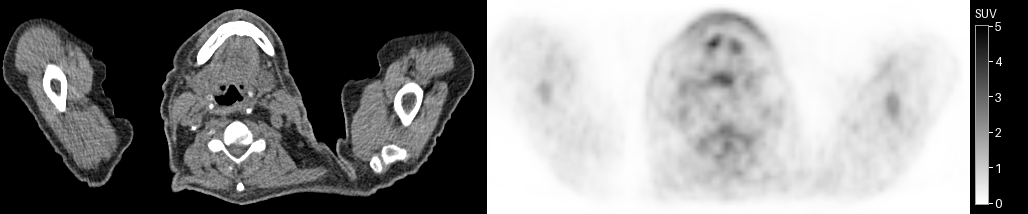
PET/CT with FDG, transverse slice; CT on the left, PET in inverted gray scale on the right.
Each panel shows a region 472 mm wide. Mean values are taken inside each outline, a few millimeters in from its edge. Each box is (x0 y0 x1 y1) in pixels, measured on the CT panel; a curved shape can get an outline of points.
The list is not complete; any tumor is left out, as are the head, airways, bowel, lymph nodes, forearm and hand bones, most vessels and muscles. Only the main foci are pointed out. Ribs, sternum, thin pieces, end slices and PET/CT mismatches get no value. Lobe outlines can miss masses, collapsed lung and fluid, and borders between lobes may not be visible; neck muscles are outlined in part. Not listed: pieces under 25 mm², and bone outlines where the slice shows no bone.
Level of the middle cervical spine.
[{"structure": "left paraspinal muscles (part)", "location": "(248 160 263 177)"}, {"structure": "left clavicle", "location": "(370 157 381 171)"}, {"structure": "left humerus", "location": "(394 82 422 126)", "uptake": "mean SUV 1.5"}, {"structure": "right humerus", "location": "(43 64 66 111)", "uptake": "mean SUV 1.2"}, {"structure": "left scapula", "location": "(382 145 407 163)"}, {"structure": "cervical vertebrae (parts of two levels)", "location": "(224 121 247 140) and (243 134 251 143) and outline 212,140 220,141 228,154 237,160 251,148 255,141 263,140 265,146 259,151 252,150 247,156 237,162 236,160 232,159 222,148 220,150 212,150 209,146 209,143"}]
Focal uptake at the level of the middle of the neck, over 4 cm in front of the spine, near the midline, at (220 36 232 48): SUV up to 4.1 here. There is a focus of increased uptake at the level of the middle of the neck, over 4 cm in front of the spine, near the midline (SUV up to 3.5 here), at (225 73 245 85). There is a focus of increased uptake at the level of the middle of the neck, over 4 cm in front of the spine (SUV up to 2.9 here), at (245 42 252 51).